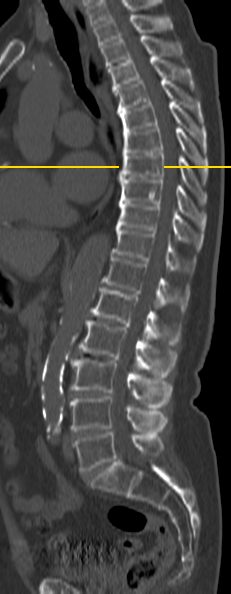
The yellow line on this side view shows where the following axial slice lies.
Level: T8.
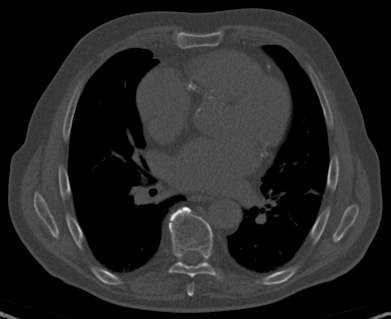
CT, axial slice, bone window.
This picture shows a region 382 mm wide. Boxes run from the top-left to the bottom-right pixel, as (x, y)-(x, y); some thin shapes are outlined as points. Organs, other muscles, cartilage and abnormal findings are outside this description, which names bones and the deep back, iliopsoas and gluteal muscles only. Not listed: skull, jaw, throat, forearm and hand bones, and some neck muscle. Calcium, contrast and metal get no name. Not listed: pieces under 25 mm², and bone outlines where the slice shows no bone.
| Structure | Location |
|---|---|
| part of T7 | (187, 282)-(193, 295) |
| T8 vertebra | (170, 207)-(212, 259) and (168, 260)-(224, 281) |
| left 5th rib | outline (310, 68) (329, 105) (332, 127) (328, 126) (325, 119) (324, 110) (311, 79) |
| left 6th rib | (327, 156)-(338, 192) |
| left 7th rib | (310, 210)-(329, 244) |
| left 8th rib | (257, 268)-(295, 284) |
| right 5th rib | (63, 93)-(78, 141) |
| right 6th rib | (59, 168)-(70, 199) |
| right 7th rib | (66, 216)-(82, 249) |
| right 8th rib | (93, 268)-(122, 284) |
| sternum | (178, 31)-(221, 47) |
| left scapula | (333, 205)-(357, 241) |
| right scapula | (34, 193)-(58, 237) |
| left deep back muscles | (197, 277)-(246, 295) |
| right deep back muscles | (139, 277)-(184, 295) |